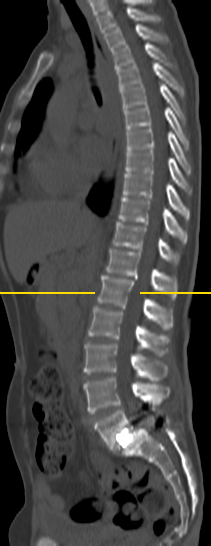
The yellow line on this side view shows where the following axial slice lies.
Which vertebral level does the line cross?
Level: L1.
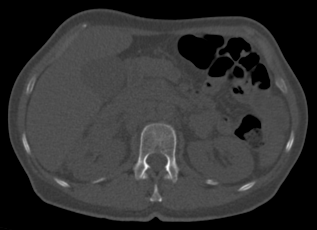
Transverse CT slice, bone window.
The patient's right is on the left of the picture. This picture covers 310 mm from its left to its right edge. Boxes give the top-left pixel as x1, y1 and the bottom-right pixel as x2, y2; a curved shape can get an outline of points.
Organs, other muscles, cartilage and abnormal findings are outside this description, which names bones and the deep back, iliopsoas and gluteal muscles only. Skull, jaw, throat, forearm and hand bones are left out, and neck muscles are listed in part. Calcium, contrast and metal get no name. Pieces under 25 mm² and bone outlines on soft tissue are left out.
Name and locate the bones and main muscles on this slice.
[{"structure": "part of T12", "location": "x1=150 y1=186 x2=160 y2=200"}, {"structure": "L1 vertebra", "location": "x1=133 y1=123 x2=179 y2=180"}, {"structure": "left 9th rib", "location": "x1=277 y1=80 x2=286 y2=91"}, {"structure": "left 10th rib", "location": "x1=286 y1=131 x2=293 y2=150"}, {"structure": "left 11th rib", "location": "x1=238 y1=181 x2=254 y2=190"}, {"structure": "left 12th rib", "location": "x1=206 y1=180 x2=217 y2=183"}, {"structure": "right 9th rib", "location": "x1=27 y1=77 x2=35 y2=93"}, {"structure": "right 10th rib", "location": "x1=23 y1=134 x2=29 y2=151"}, {"structure": "right 11th rib", "location": "x1=55 y1=178 x2=68 y2=185"}, {"structure": "right 12th rib", "location": "x1=92 y1=178 x2=103 y2=183"}, {"structure": "left deep back muscles", "location": "x1=164 y1=175 x2=223 y2=207"}, {"structure": "right deep back muscles", "location": "x1=81 y1=177 x2=149 y2=207"}]